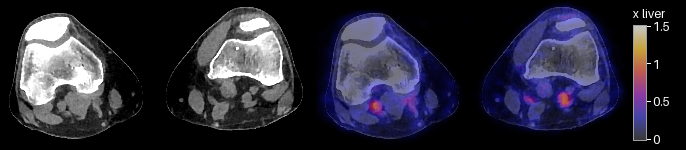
FDG PET/CT, axial slice; CT on the left, PET fused with CT on the right.
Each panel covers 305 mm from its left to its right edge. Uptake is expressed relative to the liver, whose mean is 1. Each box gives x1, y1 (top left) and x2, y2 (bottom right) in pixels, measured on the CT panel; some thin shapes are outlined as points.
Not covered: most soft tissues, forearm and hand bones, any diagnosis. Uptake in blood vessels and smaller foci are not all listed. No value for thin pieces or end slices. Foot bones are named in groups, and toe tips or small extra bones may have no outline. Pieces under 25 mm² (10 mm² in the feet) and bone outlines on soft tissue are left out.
At or near the knees.
Outlined structures:
- Left femur: x1=209 y1=32 x2=284 y2=86; mean uptake 0.1 times the liver's
- Right femur: x1=20 y1=36 x2=102 y2=103; mean uptake 0.1 times the liver's
- Left patella: x1=240 y1=16 x2=270 y2=31; mean uptake 0.2 times the liver's
- Right patella: x1=27 y1=16 x2=69 y2=40; mean uptake 0.1 times the liver's